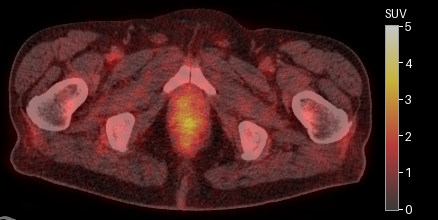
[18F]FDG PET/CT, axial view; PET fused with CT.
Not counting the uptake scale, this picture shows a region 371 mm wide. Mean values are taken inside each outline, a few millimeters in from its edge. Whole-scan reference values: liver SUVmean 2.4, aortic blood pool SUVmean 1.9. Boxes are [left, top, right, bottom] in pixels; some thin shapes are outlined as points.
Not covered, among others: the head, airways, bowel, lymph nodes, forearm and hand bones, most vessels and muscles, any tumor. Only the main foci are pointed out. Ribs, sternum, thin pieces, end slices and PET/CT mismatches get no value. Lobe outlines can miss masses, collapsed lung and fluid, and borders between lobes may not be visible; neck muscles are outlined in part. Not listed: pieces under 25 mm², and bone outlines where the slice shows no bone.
The slice passes through the pelvis.
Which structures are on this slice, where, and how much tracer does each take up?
Left gluteus maximus, [209, 146, 337, 189], SUVmean 0.7. The right gluteus maximus is at [38, 134, 163, 184], SUVmean 0.6. The left iliopsoas is at [278, 66, 306, 90], SUVmean 0.8. The right iliopsoas is at [72, 53, 102, 76], SUVmean 0.7. Left ischium [238, 120, 266, 159]: SUVmean 1.3. The left pubic bone is at [190, 65, 216, 98], SUVmean 1.3. The right ischium is at [106, 113, 134, 150], SUVmean 1.2. Right pubic bone at [163, 65, 189, 92]. Left femur, [292, 90, 350, 143], SUVmean 0.9. The right femur is at [27, 77, 87, 130], SUVmean 0.9.